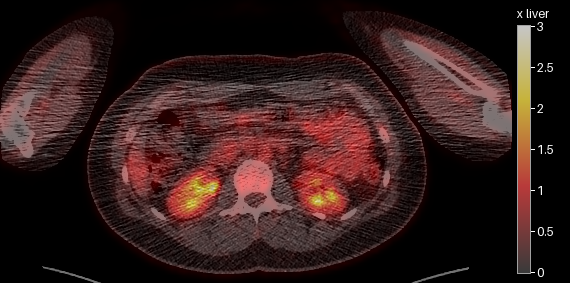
PET/CT with FDG, axial view; PET fused with CT.
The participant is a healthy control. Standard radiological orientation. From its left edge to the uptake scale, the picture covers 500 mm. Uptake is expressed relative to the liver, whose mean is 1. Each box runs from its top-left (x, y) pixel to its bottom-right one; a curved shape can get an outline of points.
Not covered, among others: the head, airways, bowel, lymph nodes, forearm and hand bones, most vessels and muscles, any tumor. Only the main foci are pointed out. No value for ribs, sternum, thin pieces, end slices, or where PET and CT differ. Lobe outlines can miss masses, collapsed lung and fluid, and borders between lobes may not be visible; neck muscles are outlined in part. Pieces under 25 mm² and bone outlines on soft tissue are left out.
Abdomen.
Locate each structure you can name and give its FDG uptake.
[{"structure": "left kidney", "location": "(298, 172) to (349, 214)", "uptake": "mean uptake 1.4 times the liver's"}, {"structure": "right kidney", "location": "(166, 170) to (214, 217)", "uptake": "mean uptake 1.5 times the liver's"}, {"structure": "liver", "location": "(127, 126) to (149, 200)"}, {"structure": "pancreas", "location": "(212, 137) to (237, 146)"}, {"structure": "aorta", "location": "(258, 146) to (271, 159)"}, {"structure": "inferior vena cava", "location": "(219, 149) to (238, 163)"}, {"structure": "left deep back muscles", "location": "(261, 211) to (325, 249)", "uptake": "mean uptake 0.1 times the liver's"}, {"structure": "right deep back muscles", "location": "(181, 218) to (253, 252)", "uptake": "mean uptake 0.2 times the liver's"}, {"structure": "left psoas", "location": "(275, 174) to (288, 195)"}, {"structure": "right psoas", "location": "(221, 178) to (233, 200)"}, {"structure": "left humerus", "location": "(487, 116) to (504, 132)"}, {"structure": "right humerus", "location": "(0, 106) to (33, 156)", "uptake": "mean uptake 0.2 times the liver's"}, {"structure": "vertebra", "location": "outline (246, 161) (267, 165) (271, 173) (271, 198) (278, 204) (290, 205) (290, 209) (261, 209) (256, 220) (251, 210) (242, 214) (220, 214) (238, 201) (234, 176)", "uptake": "mean uptake 0.9 times the liver's"}, {"structure": "right ribs", "location": "(126, 130) to (134, 140) and (123, 168) to (126, 181) and (152, 208) to (165, 220)"}, {"structure": "left ribs", "location": "(380, 128) to (388, 141) and (383, 171) to (388, 186) and (341, 208) to (354, 220) and (314, 213) to (323, 218)"}]
Increased uptake in or close to the left kidney lies at (313, 196) to (321, 203); peak uptake 2.6 times the liver's mean. On PET there is increased uptake at (188, 200) to (194, 206) and (194, 181) to (216, 193), in or next to the right kidney (highest among them: peak uptake 2.7 times the liver's mean).